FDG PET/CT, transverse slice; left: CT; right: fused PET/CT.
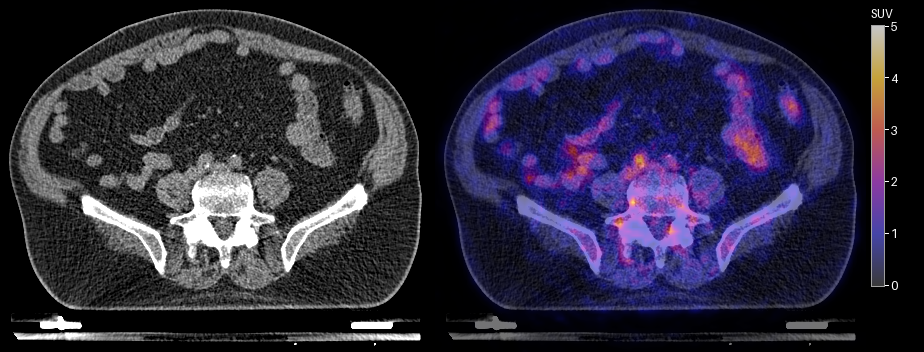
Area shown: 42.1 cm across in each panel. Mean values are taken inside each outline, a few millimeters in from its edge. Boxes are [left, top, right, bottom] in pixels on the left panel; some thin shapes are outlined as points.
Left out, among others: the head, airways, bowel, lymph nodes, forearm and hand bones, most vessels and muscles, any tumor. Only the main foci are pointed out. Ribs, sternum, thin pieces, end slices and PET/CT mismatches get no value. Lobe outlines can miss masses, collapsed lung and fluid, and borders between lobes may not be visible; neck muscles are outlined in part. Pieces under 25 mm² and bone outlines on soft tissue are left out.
Lower abdomen, at the iliac crests.
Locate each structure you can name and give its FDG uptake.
Left common iliac artery at [230, 154, 241, 167]. Right iliac artery: [196, 152, 212, 168]. Left common iliac vein at [211, 162, 229, 171]. Right common iliac vein at [187, 166, 204, 179]. Left deep back muscles, [235, 248, 278, 287], SUVmean about 1.0. The right deep back muscles are at [170, 243, 218, 287], SUVmean about 1.1. Left gluteus medius, [301, 215, 357, 254], SUVmean about 0.6. Right gluteus medius [88, 222, 144, 256]: SUVmean about 0.6. Left psoas [256, 169, 289, 205]: SUVmean about 1.2. The right psoas is at [156, 172, 189, 207], SUVmean about 1.1. Left ilium outline 356,183 360,183 366,192 366,204 310,231 289,270 285,270 281,248 291,228 331,208: SUVmean about 1.3. The right ilium is at outline 84,194 111,211 158,232 166,251 163,275 135,234 82,210, SUVmean about 1.2. The vertebra is at [171, 182, 274, 265], SUVmean about 1.8.